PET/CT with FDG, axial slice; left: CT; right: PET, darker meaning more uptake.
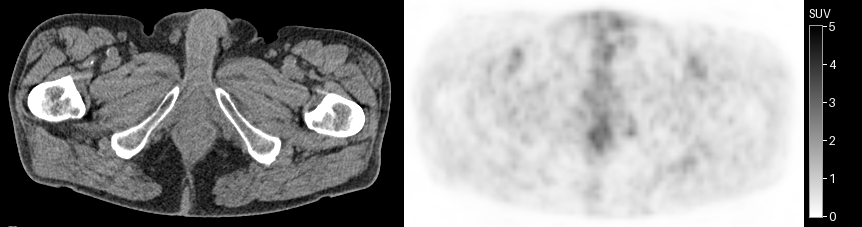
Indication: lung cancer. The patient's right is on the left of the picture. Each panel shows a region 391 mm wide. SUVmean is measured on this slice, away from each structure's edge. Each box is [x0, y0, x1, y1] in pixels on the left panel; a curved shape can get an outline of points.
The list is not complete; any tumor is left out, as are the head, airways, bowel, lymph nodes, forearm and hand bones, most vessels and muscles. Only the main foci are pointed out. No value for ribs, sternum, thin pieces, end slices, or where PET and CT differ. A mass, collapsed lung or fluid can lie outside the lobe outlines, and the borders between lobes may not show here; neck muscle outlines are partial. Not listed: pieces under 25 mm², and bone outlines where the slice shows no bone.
Pelvis.
[{"structure": "left gluteus maximus", "location": "[217, 146, 365, 205]", "uptake": "SUVmean 0.7"}, {"structure": "right gluteus maximus", "location": "[26, 126, 157, 197]", "uptake": "SUVmean 0.7"}, {"structure": "left inferior pubic (ischiopubic) ramus and ischium", "location": "outline 216,88 228,94 237,112 253,128 280,140 280,150 274,161 264,164 250,155 246,143 221,109", "uptake": "SUVmean 0.6"}, {"structure": "right inferior pubic (ischiopubic) ramus and ischium", "location": "outline 173,88 179,88 179,92 171,109 152,128 139,152 129,158 118,156 112,147 113,134 142,123", "uptake": "SUVmean 0.7"}, {"structure": "left femur", "location": "[305, 93, 364, 137]", "uptake": "SUVmean 0.5"}, {"structure": "right femur", "location": "[28, 76, 85, 120]", "uptake": "SUVmean 0.5"}]